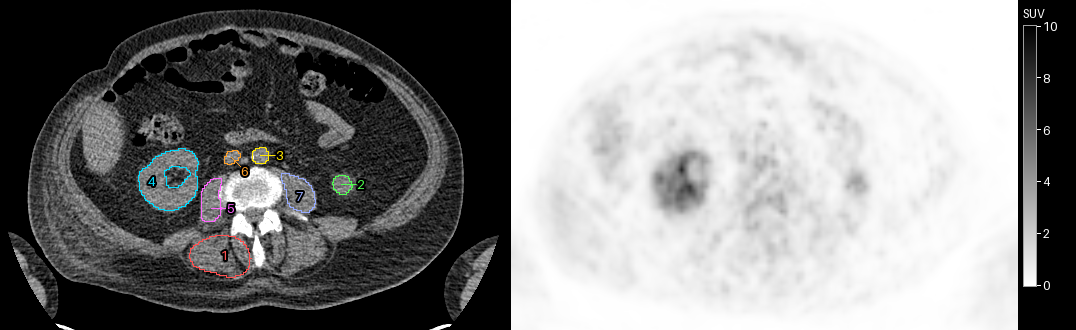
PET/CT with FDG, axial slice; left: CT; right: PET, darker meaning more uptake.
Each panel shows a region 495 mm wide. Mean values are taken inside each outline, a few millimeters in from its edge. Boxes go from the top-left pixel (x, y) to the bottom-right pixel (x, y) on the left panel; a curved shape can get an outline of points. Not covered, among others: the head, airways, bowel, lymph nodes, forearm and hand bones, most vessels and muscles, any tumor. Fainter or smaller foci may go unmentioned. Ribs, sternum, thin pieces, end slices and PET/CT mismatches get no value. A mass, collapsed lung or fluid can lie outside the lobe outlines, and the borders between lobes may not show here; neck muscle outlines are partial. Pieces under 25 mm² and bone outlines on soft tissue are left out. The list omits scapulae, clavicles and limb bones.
The slice passes through the abdomen.
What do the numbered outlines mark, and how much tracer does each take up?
1: right paraspinal muscles, mean SUV 1.0
2: left kidney
3: aorta, mean SUV 1.8
4: right kidney, mean SUV 4.5
5: right psoas muscle, mean SUV 0.8
6: IVC
7: left psoas muscle, mean SUV 1.1
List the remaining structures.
Liver: (82, 102) to (123, 172); mean SUV 2.0
Left paraspinal muscles: (267, 225) to (323, 274); mean SUV 1.0
Vertebrae (parts of two levels): (224, 167) to (281, 211) and (265, 209) to (281, 231) and (230, 213) to (242, 234) and (293, 213) to (307, 220) and (260, 218) to (273, 232) and (237, 221) to (250, 235) and (253, 238) to (264, 265)
On PET there is increased uptake at (144, 152) to (192, 211), in or next to the right kidney (SUV up to 8.5 here).